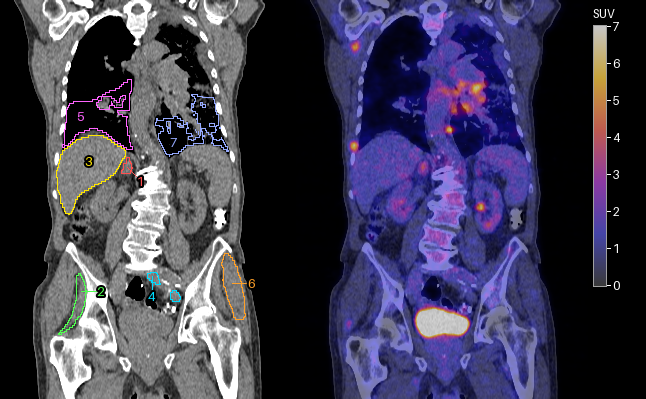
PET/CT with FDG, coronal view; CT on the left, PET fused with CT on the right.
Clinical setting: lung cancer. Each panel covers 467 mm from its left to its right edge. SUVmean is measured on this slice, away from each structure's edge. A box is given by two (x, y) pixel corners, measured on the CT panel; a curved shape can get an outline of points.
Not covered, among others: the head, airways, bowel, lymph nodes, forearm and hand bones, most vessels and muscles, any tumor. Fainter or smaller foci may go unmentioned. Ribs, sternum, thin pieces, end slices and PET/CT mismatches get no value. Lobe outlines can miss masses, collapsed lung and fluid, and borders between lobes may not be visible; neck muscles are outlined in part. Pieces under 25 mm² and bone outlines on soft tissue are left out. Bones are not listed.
The plane lies in the back part of the trunk.
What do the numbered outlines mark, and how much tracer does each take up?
1: right adrenal
2: right gluteus minimus, mean SUV 0.9
3: liver, mean SUV 1.6
4: left iliac or femoral vein, mean SUV 1.2
5: lower lobe of the right lung, mean SUV 0.7
6: left gluteus medius, mean SUV 0.8
7: lower lobe of the left lung, mean SUV 1.0
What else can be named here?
Left adrenal: (178, 169)-(182, 175)
Left kidney: (177, 180)-(206, 233); mean SUV 2.1
Right kidney: (90, 180)-(117, 222); mean SUV 2.1
Upper lobe of the left lung: outline (164, 22) (166, 22) (167, 26) (169, 24) (172, 26) (181, 24) (184, 30) (187, 28) (188, 32) (198, 37) (199, 42) (194, 45) (193, 51) (196, 52) (196, 59) (203, 69) (210, 86) (207, 83) (203, 85) (198, 81) (194, 81) (191, 87) (194, 90) (200, 90) (200, 95) (191, 91) (188, 95) (188, 88) (190, 87) (188, 83) (189, 75) (186, 70) (176, 63) (181, 52) (169, 53) (167, 45) (155, 38) (160, 29) (159, 26) and (202, 90)-(213, 96); mean SUV 1.1
Upper lobe of the right lung: (67, 17)-(134, 102) and (126, 75)-(129, 78); mean SUV 0.5
Spleen: (180, 146)-(231, 205); mean SUV 1.7
Aorta: (130, 94)-(164, 166) and (144, 41)-(166, 59); mean SUV 1.6
Left iliac or femoral artery: (156, 266)-(180, 287); mean SUV 1.7
Right iliac or femoral vein: (112, 264)-(122, 291)
Pulmonary artery: (159, 67)-(177, 80); mean SUV 1.4
Right paraspinal muscles: (116, 0)-(127, 3)
Right gluteus medius: (43, 255)-(74, 338); mean SUV 0.8
Left gluteus minimus: (210, 264)-(231, 321); mean SUV 0.7
Left iliopsoas muscle: outline (170, 214) (174, 214) (177, 226) (187, 247) (187, 263) (189, 266) (201, 256) (207, 245) (211, 245) (209, 258) (202, 266) (202, 269) (187, 284) (184, 282) (182, 272) (174, 267) (163, 254) (163, 240) (169, 228) (168, 219); mean SUV 1.0
Right psoas muscle: (105, 200)-(130, 263); mean SUV 0.9
Right iliacus muscle: (79, 253)-(103, 278); mean SUV 1.0
On PET there is increased uptake at (180, 204)-(187, 209), in or next to the left kidney (SUV up to 6.1 here).
An area of increased uptake lies in the chest, left of the midline, next to the upper lobe of the left lung, covering (154, 81)-(191, 115); SUV up to 6.6 here. Focal uptake in the chest, left of the midline, next to the lower lobe of the left lung and the aorta, at (150, 126)-(158, 134): SUV up to 6.3 here. A focus of increased uptake lies in the chest, right of the midline, next to the lower lobe of the right lung, at (54, 142)-(60, 149); SUV up to 6.3 here. A focus of increased uptake lies at the level of the chest, 12 cm right of the midline, at (54, 41)-(63, 51); SUV up to 5.4 here. Focal uptake in the chest, near the midline, at (135, 81)-(150, 95): SUV up to 4.0 here. A focus of increased uptake lies in the chest, left of the midline, next to the upper lobe of the left lung, at (183, 71)-(187, 76); SUV up to 2.8 here.
There is increased uptake at (119, 307)-(172, 336) (peak above the display maximum of SUV 7).